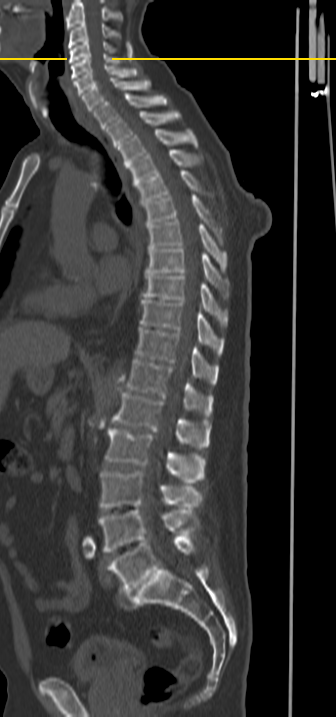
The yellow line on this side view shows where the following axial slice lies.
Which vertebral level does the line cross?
The slice is at C5.
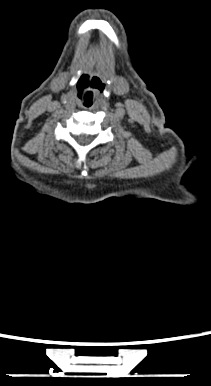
Transverse CT slice, soft-tissue window.
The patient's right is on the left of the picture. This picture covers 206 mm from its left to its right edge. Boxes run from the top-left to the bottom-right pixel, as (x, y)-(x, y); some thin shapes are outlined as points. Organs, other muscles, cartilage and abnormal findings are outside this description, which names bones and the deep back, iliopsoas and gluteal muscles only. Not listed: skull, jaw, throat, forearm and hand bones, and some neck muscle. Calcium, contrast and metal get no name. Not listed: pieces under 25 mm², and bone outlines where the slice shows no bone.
| Structure | Location |
|---|---|
| C5 | (56, 112)-(112, 165) |